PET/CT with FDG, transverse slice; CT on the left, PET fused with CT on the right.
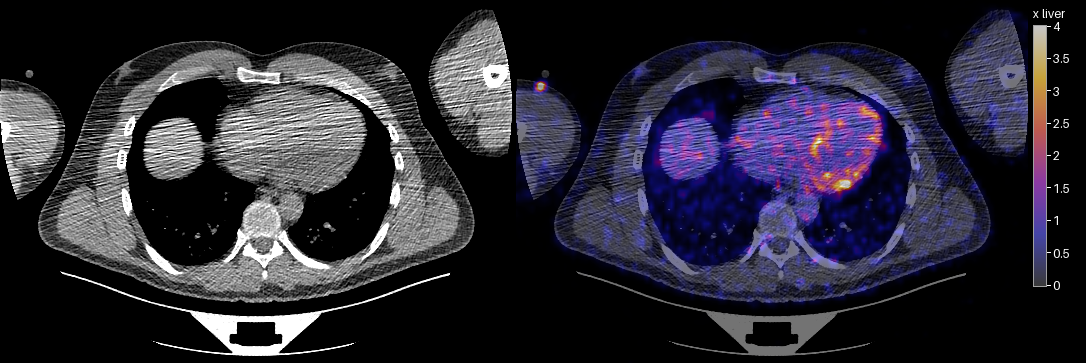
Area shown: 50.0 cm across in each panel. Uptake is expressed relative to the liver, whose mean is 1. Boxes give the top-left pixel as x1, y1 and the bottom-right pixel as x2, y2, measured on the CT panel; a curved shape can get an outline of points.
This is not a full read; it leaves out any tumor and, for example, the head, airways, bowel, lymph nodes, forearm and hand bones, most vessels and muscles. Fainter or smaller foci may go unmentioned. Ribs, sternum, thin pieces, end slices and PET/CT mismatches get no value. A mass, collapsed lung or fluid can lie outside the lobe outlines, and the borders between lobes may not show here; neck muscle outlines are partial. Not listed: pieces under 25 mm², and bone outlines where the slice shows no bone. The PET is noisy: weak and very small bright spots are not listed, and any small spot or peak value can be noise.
Lower chest and upper abdomen.
Liver at x1=150 y1=128 x2=191 y2=170. Lower lobe of the left lung, x1=288 y1=177 x2=390 y2=261, about 0.4 x liver. Lower lobe of the right lung x1=127 y1=141 x2=254 y2=266: about 0.4 x liver. Middle lobe of the right lung x1=132 y1=78 x2=229 y2=149: about 0.3 x liver. Upper lobe of the left lung outline 325,87 335,88 363,102 383,125 390,137 393,164 390,183 374,176 348,178 364,149 365,119 355,104: about 0.2 x liver. The heart muscle is at outline 331,102 347,103 359,112 365,125 364,147 351,170 337,184 322,190 306,190 297,180 319,182 328,179 349,158 357,141 354,117 342,108 332,108 320,114 288,155 287,164 281,161 280,148 309,112, about 1.7 x liver. Left atrium: x1=281 y1=168 x2=294 y2=179. The right atrium is at x1=223 y1=123 x2=276 y2=174, about 1.0 x liver. Left ventricle, x1=286 y1=109 x2=356 y2=181, about 1.3 x liver. Right ventricle, x1=237 y1=89 x2=330 y2=150, about 0.9 x liver. The aorta is at x1=279 y1=194 x2=303 y2=222, about 0.8 x liver. IVC at x1=230 y1=165 x2=263 y2=181. Left paraspinal muscles, x1=269 y1=257 x2=314 y2=284, about 0.2 x liver. Right paraspinal muscles x1=215 y1=259 x2=259 y2=285: about 0.2 x liver. Left humerus, x1=482 y1=64 x2=507 y2=87, about 0.2 x liver. Right humerus at x1=1 y1=122 x2=10 y2=140. Sternum: x1=239 y1=68 x2=279 y2=83. Vertebrae (parts of two levels): x1=271 y1=240 x2=280 y2=251 and x1=244 y1=243 x2=254 y2=251 and x1=244 y1=251 x2=280 y2=267. Right ribs at x1=160 y1=74 x2=174 y2=88 and x1=124 y1=115 x2=134 y2=134 and x1=118 y1=149 x2=125 y2=167 and x1=121 y1=188 x2=131 y2=211 and x1=224 y1=231 x2=245 y2=261 and x1=146 y1=245 x2=179 y2=273. The left ribs are at x1=347 y1=89 x2=367 y2=104 and x1=389 y1=123 x2=397 y2=141 and x1=395 y1=152 x2=402 y2=168 and x1=391 y1=183 x2=399 y2=205 and x1=363 y1=223 x2=388 y2=258 and outline 283,232 300,253 330,267 318,268 303,264 281,243 280,236.
Focal uptake in or beside the right arm, at x1=20 y1=81 x2=29 y2=91: peak above the display maximum of 4 x liver. Uptake in or beside an arm can be tracer in a vein, in tubing or on the skin.